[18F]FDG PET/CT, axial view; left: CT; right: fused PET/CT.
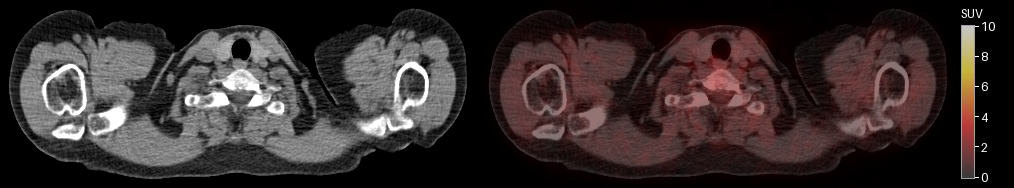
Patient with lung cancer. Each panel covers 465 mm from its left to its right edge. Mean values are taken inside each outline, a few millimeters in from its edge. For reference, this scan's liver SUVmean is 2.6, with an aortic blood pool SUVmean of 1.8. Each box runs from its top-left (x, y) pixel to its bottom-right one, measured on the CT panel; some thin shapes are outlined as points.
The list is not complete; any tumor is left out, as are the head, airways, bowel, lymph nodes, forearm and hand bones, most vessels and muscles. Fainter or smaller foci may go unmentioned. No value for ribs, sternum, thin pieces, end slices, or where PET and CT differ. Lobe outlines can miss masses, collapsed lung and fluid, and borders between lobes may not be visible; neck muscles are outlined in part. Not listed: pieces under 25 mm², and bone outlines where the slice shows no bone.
Level of the lower cervical spine.
Outlined structures:
Left lobe of the thyroid: (251, 41) to (267, 62)
Right lobe of the thyroid: (215, 39) to (232, 60); mean SUV 1.1, below the liver
Left paraspinal muscles (part): (243, 111) to (271, 140); mean SUV 1.0
Right paraspinal muscles (part): (200, 111) to (228, 139); mean SUV 1.0
Left clavicle: (361, 117) to (385, 133)
Right clavicle: (88, 107) to (124, 133); mean SUV 0.9
Left humerus: (394, 61) to (428, 113); mean SUV 0.7
Right humerus: (42, 64) to (86, 116); mean SUV 0.7
Left scapula: (386, 112) to (411, 129); mean SUV 0.8
Right scapula: (54, 123) to (83, 138); mean SUV 0.6
Vertebrae (parts of two levels): outline (241, 69) (259, 81) (261, 92) (267, 86) (280, 87) (279, 90) (275, 90) (266, 102) (247, 105) (255, 95) (261, 94) (245, 88) (227, 88) (219, 80) (209, 83) and (195, 92) to (226, 108) and (220, 98) to (228, 103) and (267, 101) to (283, 113); mean SUV 1.9
Right rib: (186, 95) to (196, 105)